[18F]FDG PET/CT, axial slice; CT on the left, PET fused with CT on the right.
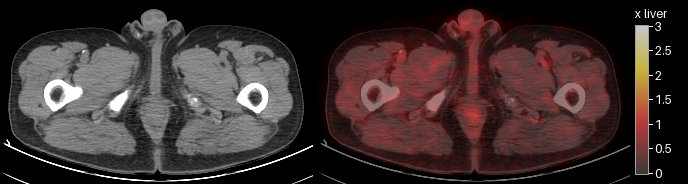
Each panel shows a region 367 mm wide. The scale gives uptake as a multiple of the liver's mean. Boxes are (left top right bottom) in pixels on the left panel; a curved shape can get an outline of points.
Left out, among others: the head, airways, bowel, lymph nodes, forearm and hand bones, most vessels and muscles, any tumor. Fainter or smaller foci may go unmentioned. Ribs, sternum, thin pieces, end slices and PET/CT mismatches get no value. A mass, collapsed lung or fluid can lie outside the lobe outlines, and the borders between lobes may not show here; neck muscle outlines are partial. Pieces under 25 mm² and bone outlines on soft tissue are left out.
The slice passes through the pelvis.
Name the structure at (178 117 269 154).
Left gluteus maximus, mean uptake 0.3 times the liver's.
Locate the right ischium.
At (109 91 128 111).
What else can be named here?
Right gluteus maximus: (42 118 133 153); mean uptake 0.4 times the liver's
Left ischium: (188 97 196 104)
Left femur: (237 82 268 113); mean uptake 0.3 times the liver's
Right femur: (44 79 82 110); mean uptake 0.4 times the liver's